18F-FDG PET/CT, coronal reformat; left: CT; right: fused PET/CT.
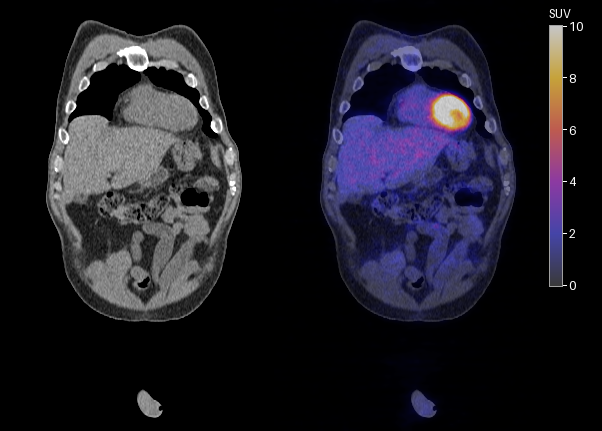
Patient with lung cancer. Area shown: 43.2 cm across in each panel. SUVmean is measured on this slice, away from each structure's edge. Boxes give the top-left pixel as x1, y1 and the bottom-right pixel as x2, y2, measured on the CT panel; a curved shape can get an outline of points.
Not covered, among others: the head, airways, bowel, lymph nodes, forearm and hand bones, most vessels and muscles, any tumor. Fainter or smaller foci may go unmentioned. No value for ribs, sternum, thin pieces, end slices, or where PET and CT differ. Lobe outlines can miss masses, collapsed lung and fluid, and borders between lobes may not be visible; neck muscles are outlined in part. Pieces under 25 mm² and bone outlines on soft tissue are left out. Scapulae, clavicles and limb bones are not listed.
The plane lies in the front part of the trunk.
Anatomy and uptake:
Gallbladder: x1=72 y1=193 x2=86 y2=203; SUVmean 0.9, well below the liver
Liver: x1=63 y1=116 x2=179 y2=201; SUVmean 2.4
Right lower lobe: x1=69 y1=116 x2=72 y2=119
Right middle lobe: x1=71 y1=86 x2=128 y2=117; SUVmean 0.4, well below the liver
Left upper lobe: outline 150,67 154,67 157,71 159,69 163,69 164,71 172,71 173,73 177,73 178,75 180,75 185,86 187,86 188,88 192,88 197,92 197,104 202,111 207,112 210,118 208,126 210,130 215,134 207,134 202,130 204,120 202,119 196,101 191,96 187,95 184,91 180,91 179,89 155,85 144,72; SUVmean 0.3, well below the liver
Right upper lobe: x1=88 y1=66 x2=140 y2=89; SUVmean 0.3, well below the liver
Stomach: x1=171 y1=141 x2=196 y2=170 and x1=140 y1=165 x2=168 y2=186; SUVmean 1.4, below the liver
Myocardium: x1=166 y1=96 x2=197 y2=128; above SUV 10, the top of the scale
Left ventricle: x1=174 y1=103 x2=191 y2=123; SUVmean 7.5, well above the liver
Right ventricle: x1=124 y1=84 x2=179 y2=130; SUVmean 3.5, above the liver
Sternum: x1=125 y1=47 x2=147 y2=70
Right ribs: x1=94 y1=66 x2=95 y2=70 and x1=80 y1=77 x2=89 y2=91 and x1=66 y1=101 x2=76 y2=111 and x1=59 y1=129 x2=68 y2=143
Left ribs: x1=188 y1=75 x2=196 y2=87 and x1=199 y1=97 x2=207 y2=108 and x1=210 y1=118 x2=220 y2=132 and x1=227 y1=148 x2=233 y2=153